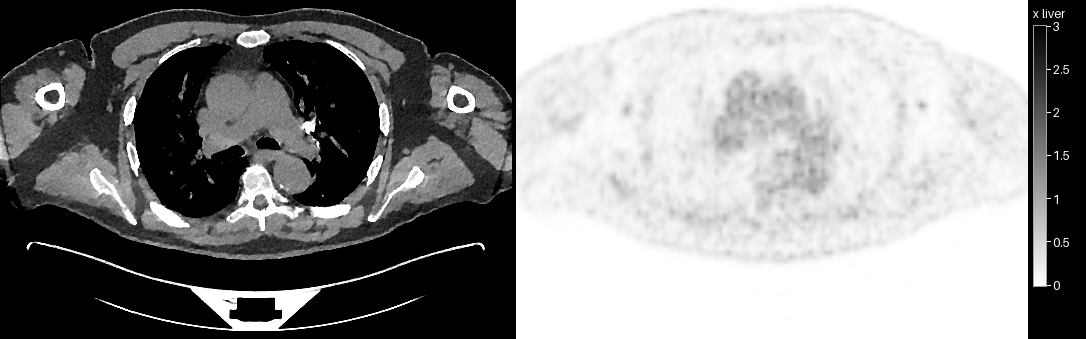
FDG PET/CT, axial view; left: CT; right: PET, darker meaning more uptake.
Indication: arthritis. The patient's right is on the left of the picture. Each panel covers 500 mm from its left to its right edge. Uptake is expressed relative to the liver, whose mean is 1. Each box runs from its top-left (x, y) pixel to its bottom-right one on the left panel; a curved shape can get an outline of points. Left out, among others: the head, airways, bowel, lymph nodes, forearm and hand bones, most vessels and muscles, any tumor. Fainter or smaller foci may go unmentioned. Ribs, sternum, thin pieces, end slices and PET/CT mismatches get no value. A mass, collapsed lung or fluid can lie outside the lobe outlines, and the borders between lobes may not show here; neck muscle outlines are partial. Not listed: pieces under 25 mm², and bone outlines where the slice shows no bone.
Thoracic level.
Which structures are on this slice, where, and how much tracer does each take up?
Outlined structures:
- Left lower lobe: (295, 160) to (358, 207); mean uptake 0.2 times the liver's
- Right lower lobe: (189, 159) to (248, 216); mean uptake 0.2 times the liver's
- Left upper lobe: (264, 39) to (380, 184); mean uptake 0.2 times the liver's
- Right upper lobe: (133, 44) to (229, 216); mean uptake 0.2 times the liver's
- Aorta: (206, 74) to (246, 113) and (273, 156) to (311, 193); mean uptake 0.8 times the liver's
- Pulmonary artery: outline (260, 74) (271, 75) (279, 83) (288, 114) (313, 143) (308, 153) (295, 151) (267, 125) (240, 141) (219, 147) (212, 145) (212, 140) (246, 111) (255, 79); mean uptake 0.8 times the liver's
- Left deep back muscles: (268, 216) to (305, 233); mean uptake 0.4 times the liver's
- Right deep back muscles: (217, 217) to (257, 236); mean uptake 0.4 times the liver's
- Left humerus: (448, 85) to (475, 112); mean uptake 0.2 times the liver's
- Right humerus: (35, 82) to (65, 110); mean uptake 0.2 times the liver's
- Left scapula: outline (416, 167) (420, 168) (424, 176) (421, 183) (412, 189) (399, 190) (389, 200) (381, 215) (375, 221) (371, 221) (370, 216) (382, 209) (388, 197) (405, 183) (411, 170); mean uptake 0.5 times the liver's
- Right scapula: outline (95, 168) (114, 188) (134, 222) (127, 219) (111, 195) (100, 193) (93, 187) (90, 171); mean uptake 0.7 times the liver's
- Sternum: (237, 30) to (268, 46)
- Vertebrae (parts of two levels): (242, 167) to (272, 202) and (229, 207) to (283, 219) and (287, 208) to (295, 216) and (259, 220) to (264, 230); mean uptake 0.7 times the liver's
- Right ribs: (161, 39) to (199, 61) and (124, 94) to (136, 122) and (126, 142) to (137, 175) and (240, 193) to (244, 201) and outline (149, 200) (168, 209) (178, 222) (187, 225) (178, 227) (167, 224) (152, 210)
- Left ribs: (326, 40) to (362, 67) and (380, 100) to (388, 133) and (368, 154) to (382, 184) and (275, 192) to (281, 199) and (307, 205) to (351, 218)